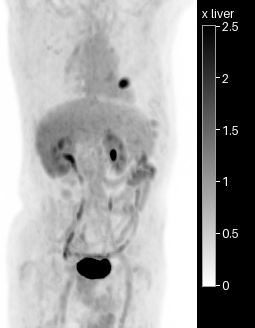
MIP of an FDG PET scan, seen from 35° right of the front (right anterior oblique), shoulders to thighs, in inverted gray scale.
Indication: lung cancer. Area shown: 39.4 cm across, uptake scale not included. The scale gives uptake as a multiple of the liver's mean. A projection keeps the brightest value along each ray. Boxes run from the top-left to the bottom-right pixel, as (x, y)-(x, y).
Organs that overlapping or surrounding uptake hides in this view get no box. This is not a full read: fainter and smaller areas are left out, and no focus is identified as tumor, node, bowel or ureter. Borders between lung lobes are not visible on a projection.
From top to bottom:
- Liver: (32, 97)-(137, 180); projected value about 1.0 x the liver's mean
- Spleen: (108, 107)-(155, 165); projected value about 0.8 x the liver's mean
- Left kidney: (97, 127)-(129, 178); peak above 2.5 times the liver's mean, the top of the scale
- Right kidney: (42, 132)-(78, 180); peak above 2.5 times the liver's mean, the top of the scale
- Urinary bladder: (74, 257)-(112, 280); peak above 2.5 times the liver's mean, the top of the scale
A focus of increased uptake lies in the left lung field, in or next to the left lower lobe, at (117, 77)-(129, 89); peak above 2.5 times the liver's mean, the top of the scale.